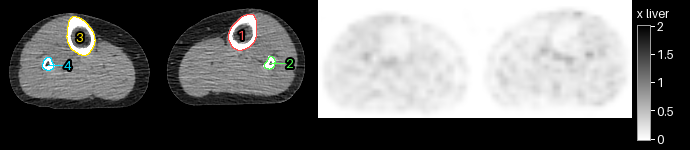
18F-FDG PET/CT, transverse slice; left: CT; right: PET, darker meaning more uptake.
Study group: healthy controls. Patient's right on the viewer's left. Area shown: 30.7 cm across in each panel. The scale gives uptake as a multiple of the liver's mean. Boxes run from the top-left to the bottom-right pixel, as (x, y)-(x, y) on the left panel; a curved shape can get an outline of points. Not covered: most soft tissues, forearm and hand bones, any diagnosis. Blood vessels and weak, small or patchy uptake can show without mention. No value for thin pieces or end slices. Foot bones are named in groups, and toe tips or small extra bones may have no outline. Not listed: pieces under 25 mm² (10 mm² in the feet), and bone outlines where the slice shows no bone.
Lower legs.
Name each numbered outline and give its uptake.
1: left tibia, mean uptake 0.1 times the liver's
2: left fibula
3: right tibia, mean uptake 0.1 times the liver's
4: right fibula